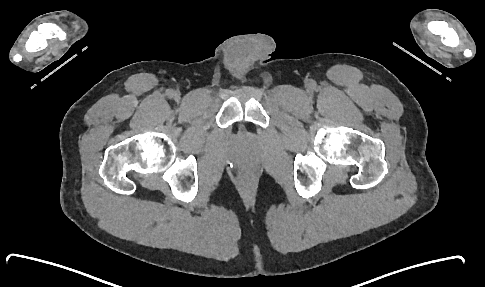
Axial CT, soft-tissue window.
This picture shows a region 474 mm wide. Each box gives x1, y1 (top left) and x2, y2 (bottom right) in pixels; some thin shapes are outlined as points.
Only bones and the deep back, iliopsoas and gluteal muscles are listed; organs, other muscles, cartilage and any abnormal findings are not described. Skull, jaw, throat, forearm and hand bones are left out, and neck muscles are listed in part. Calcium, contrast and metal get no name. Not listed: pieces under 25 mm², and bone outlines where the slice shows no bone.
Pelvis.
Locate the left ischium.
At x1=294 y1=154 x2=325 y2=199.
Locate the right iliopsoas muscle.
At x1=135 y1=93 x2=169 y2=123.
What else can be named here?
Left gluteus maximus: x1=270 y1=176 x2=411 y2=251
Left pubis: x1=245 y1=95 x2=268 y2=128
Right femur: x1=99 y1=132 x2=175 y2=194
Right gluteus maximus: x1=88 y1=190 x2=237 y2=257
Left femur: x1=314 y1=126 x2=388 y2=188
Right pubis: x1=214 y1=97 x2=242 y2=128
Right ischium: x1=164 y1=155 x2=196 y2=202
Left iliopsoas muscle: x1=318 y1=87 x2=363 y2=125